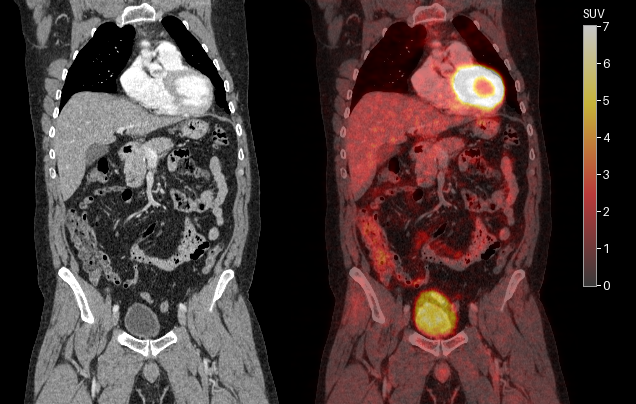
FDG PET/CT, coronal view; CT on the left, PET fused with CT on the right.
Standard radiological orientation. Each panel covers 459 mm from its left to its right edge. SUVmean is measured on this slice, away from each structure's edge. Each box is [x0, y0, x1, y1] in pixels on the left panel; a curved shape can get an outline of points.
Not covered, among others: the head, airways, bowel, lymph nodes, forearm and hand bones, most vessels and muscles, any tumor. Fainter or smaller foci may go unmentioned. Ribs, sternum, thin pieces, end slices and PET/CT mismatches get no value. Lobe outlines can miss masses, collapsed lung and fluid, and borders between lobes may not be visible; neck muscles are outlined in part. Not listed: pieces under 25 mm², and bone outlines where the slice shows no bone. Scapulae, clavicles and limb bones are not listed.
The plane lies in the middle of the trunk.
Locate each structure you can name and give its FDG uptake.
| Structure | Location | Uptake |
|---|---|---|
| gallbladder | [86, 144, 108, 162] | SUVmean 1.7 |
| liver | outline 83,91 110,94 138,105 147,113 178,117 179,119 143,134 128,133 126,132 126,127 121,126 114,131 115,139 110,143 92,143 85,152 86,162 80,182 70,196 64,200 60,192 59,174 57,173 57,159 54,148 55,127 60,109 70,96 | SUVmean 2.0 |
| right lower lobe | [60, 99, 65, 107] | - |
| right middle lobe | [60, 62, 124, 99] | SUVmean 0.6 |
| left upper lobe | outline 167,16 173,16 183,23 214,64 216,72 223,83 224,98 229,112 217,103 215,95 217,88 211,79 188,62 176,40 165,28 162,19 | SUVmean 0.7 |
| right upper lobe | [73, 21, 133, 63] | SUVmean 0.7 |
| pancreas | [123, 137, 173, 187] | SUVmean 1.8 |
| stomach | [180, 117, 207, 138] | SUVmean 1.9 |
| myocardium | [163, 66, 213, 113] | above SUV 7, the top of the scale |
| right atrium | [121, 59, 152, 106] | SUVmean 1.8 |
| left ventricle | [178, 74, 207, 108] | SUVmean 5.2 |
| right ventricle | [149, 56, 183, 113] | SUVmean 2.6 |
| aorta | [139, 40, 159, 71] | - |
| left iliac or femoral artery | [178, 302, 185, 310] | - |
| right iliac or femoral artery | [112, 304, 118, 310] | - |
| left iliac or femoral vein | [177, 309, 185, 324] | - |
| right iliac or femoral vein | [112, 311, 119, 324] | - |
| portal and splenic vein | [145, 148, 157, 158] and [116, 127, 125, 132] | - |
| pulmonary artery | [156, 41, 178, 57] | SUVmean 1.6 |
| right gluteus medius | [50, 291, 64, 324] | SUVmean 1.4 |
| left gluteus minimus | [223, 283, 232, 299] and [222, 304, 225, 310] | - |
| right gluteus minimus | [62, 283, 77, 321] | SUVmean 1.5 |
| left iliopsoas | [187, 274, 221, 355] | SUVmean 0.8 |
| right iliopsoas | [78, 279, 110, 327] and [74, 345, 95, 366] | SUVmean 0.9 |
| left hip bone | [150, 330, 176, 355] and outline 227,268 232,270 232,277 224,285 218,299 214,302 212,310 209,312 220,275 | SUVmean 1.4 |
| right hip bone | outline 62,266 67,268 77,281 91,311 91,323 81,318 78,300 73,289 57,273 and [115, 331, 147, 355] | SUVmean 1.4 |
| sternum | [122, 3, 154, 23] | - |
| right ribs | [90, 28, 94, 35] and [73, 51, 77, 58] and [62, 68, 66, 78] and [56, 89, 59, 97] and [53, 107, 58, 116] and [49, 126, 53, 136] and [49, 148, 53, 157] and [49, 168, 54, 177] | - |
| left ribs | [183, 21, 187, 28] and [202, 44, 207, 50] and [213, 59, 218, 68] and [224, 79, 228, 90] and [229, 101, 233, 110] and [236, 124, 241, 134] and [238, 148, 243, 158] | - |
There is increased uptake at [125, 290, 163, 333] (peak SUV 6.1 in this picture).